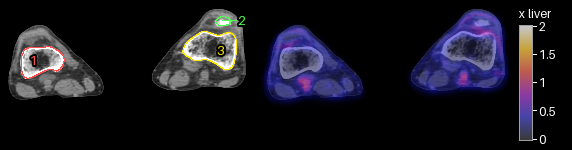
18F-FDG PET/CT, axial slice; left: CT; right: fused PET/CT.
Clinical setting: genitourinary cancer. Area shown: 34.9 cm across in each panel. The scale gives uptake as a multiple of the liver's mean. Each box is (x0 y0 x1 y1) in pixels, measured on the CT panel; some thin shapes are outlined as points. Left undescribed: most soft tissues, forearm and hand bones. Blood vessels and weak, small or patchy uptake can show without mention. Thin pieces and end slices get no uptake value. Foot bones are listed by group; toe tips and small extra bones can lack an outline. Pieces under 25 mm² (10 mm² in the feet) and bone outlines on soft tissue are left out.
Thighs.
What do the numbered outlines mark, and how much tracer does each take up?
1: right femur, about 0.1 x liver
2: left kneecap
3: left femur, about 0.2 x liver